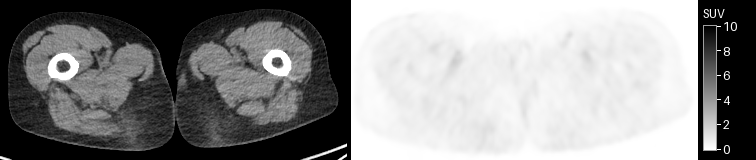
FDG PET/CT, transverse slice; CT on the left, PET in inverted gray scale on the right.
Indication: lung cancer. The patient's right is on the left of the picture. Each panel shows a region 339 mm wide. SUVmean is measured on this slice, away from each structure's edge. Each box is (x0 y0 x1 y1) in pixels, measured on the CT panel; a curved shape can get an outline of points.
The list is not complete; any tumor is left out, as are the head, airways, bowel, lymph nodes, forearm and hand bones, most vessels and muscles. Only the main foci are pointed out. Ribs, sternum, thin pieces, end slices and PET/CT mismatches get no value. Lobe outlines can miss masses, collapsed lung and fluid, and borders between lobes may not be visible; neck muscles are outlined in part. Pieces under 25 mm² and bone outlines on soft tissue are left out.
Upper thighs.
Left gluteus maximus (259 87 297 120): mean SUV 0.6. Right gluteus maximus, (49 93 114 135), mean SUV 0.7. Left femur (263 49 290 75): mean SUV 0.6. The right femur is at (48 53 78 80), mean SUV 0.7.